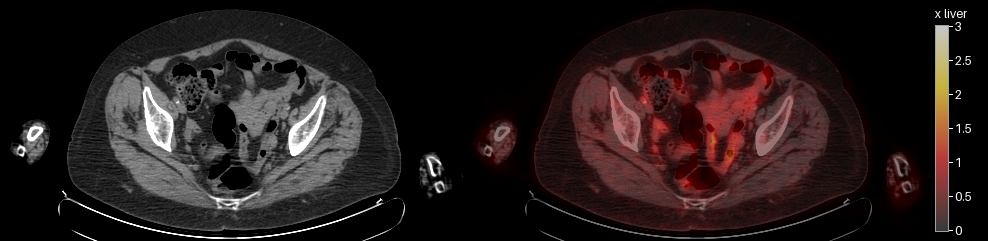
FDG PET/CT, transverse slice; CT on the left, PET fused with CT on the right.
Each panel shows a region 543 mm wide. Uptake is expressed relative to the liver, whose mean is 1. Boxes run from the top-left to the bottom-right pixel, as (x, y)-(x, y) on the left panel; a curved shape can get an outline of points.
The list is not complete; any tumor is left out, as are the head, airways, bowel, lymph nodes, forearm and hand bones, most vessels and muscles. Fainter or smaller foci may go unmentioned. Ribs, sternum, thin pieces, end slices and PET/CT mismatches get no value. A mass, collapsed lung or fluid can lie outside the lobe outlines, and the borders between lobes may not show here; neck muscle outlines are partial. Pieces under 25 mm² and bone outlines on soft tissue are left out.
The slice passes through the pelvis.
| Structure | Location | Uptake |
|---|---|---|
| left external iliac artery | (285, 105)-(289, 110) | - |
| right external iliac artery | (174, 98)-(179, 103) | - |
| left external iliac vein | (280, 109)-(287, 118) | - |
| right external iliac vein | (178, 104)-(185, 113) | - |
| left gluteus maximus | outline (338, 152) (348, 153) (349, 157) (340, 172) (331, 179) (276, 203) (254, 202) (269, 187) (302, 166) | mean uptake 0.2 times the liver's |
| right gluteus maximus | outline (113, 138) (125, 142) (140, 154) (190, 183) (205, 196) (207, 203) (195, 205) (181, 202) (145, 188) (115, 156) (111, 148) | mean uptake 0.3 times the liver's |
| left gluteus medius | (306, 98)-(359, 158) | mean uptake 0.3 times the liver's |
| right gluteus medius | (107, 84)-(132, 138) | mean uptake 0.4 times the liver's |
| left gluteus minimus | outline (333, 95) (341, 97) (336, 120) (310, 147) (311, 140) (325, 118) (327, 102) | mean uptake 0.2 times the liver's |
| right gluteus minimus | (128, 82)-(150, 141) | mean uptake 0.4 times the liver's |
| left iliopsoas | outline (321, 87) (324, 88) (323, 93) (310, 111) (298, 121) (290, 123) (289, 113) (304, 104) | mean uptake 0.2 times the liver's |
| right iliopsoas | outline (143, 76) (146, 76) (174, 103) (176, 112) (173, 116) (156, 102) (144, 83) | mean uptake 0.4 times the liver's |
| left ilium | (288, 96)-(326, 155) | mean uptake 0.4 times the liver's |
| right ilium | (143, 87)-(172, 150) | mean uptake 0.5 times the liver's |
| sacrum | outline (201, 190) (214, 198) (220, 199) (242, 199) (256, 192) (259, 194) (243, 200) (235, 209) (230, 204) (223, 204) (219, 208) (212, 202) (213, 199) (206, 194) (198, 193) | - |